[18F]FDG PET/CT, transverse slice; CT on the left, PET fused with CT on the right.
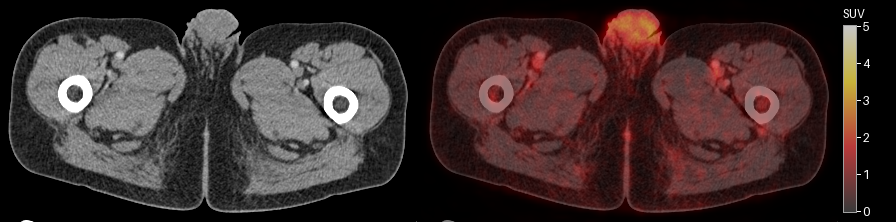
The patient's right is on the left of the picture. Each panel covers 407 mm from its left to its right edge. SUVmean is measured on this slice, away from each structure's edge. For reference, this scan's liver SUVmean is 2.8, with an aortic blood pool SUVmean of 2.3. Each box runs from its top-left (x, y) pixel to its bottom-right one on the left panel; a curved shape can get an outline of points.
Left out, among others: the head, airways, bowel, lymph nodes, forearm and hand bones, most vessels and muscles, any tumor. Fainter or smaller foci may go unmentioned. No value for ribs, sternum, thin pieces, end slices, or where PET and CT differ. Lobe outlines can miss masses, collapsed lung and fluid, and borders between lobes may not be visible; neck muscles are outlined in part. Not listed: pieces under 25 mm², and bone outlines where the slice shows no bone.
Upper thighs.
Left gluteus maximus (255, 136) to (359, 190): SUVmean about 0.6. Right gluteus maximus, (58, 129) to (157, 184), SUVmean about 0.6. Left femur, (324, 86) to (357, 123), SUVmean about 0.9. The right femur is at (58, 75) to (92, 112), SUVmean about 0.8.